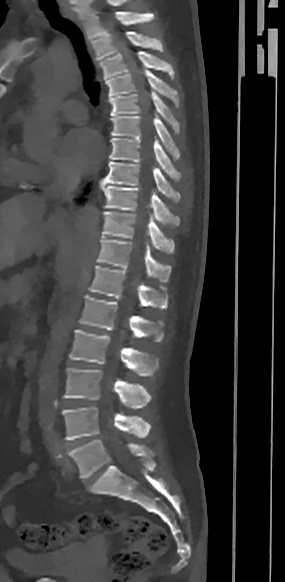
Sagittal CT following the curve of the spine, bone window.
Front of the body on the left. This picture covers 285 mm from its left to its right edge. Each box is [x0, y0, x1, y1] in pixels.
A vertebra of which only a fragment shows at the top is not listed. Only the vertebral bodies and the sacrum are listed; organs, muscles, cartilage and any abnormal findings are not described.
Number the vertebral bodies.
[{"structure": "C7", "location": "[75, 0, 94, 16] (cut by the top edge)"}, {"structure": "T1", "location": "[85, 14, 102, 35]"}, {"structure": "T2", "location": "[94, 34, 115, 53]"}, {"structure": "T3", "location": "[102, 54, 125, 75]"}, {"structure": "T4", "location": "[110, 74, 133, 93]"}, {"structure": "T5", "location": "[113, 94, 138, 113]"}, {"structure": "T6", "location": "[114, 114, 139, 135]"}, {"structure": "T7", "location": "[113, 138, 139, 159]"}, {"structure": "T8", "location": "[106, 162, 139, 183]"}, {"structure": "T9", "location": "[108, 186, 138, 208]"}, {"structure": "T10", "location": "[103, 210, 135, 235]"}, {"structure": "T11", "location": "[100, 238, 132, 264]"}, {"structure": "T12", "location": "[92, 266, 124, 295]"}, {"structure": "L1", "location": "[82, 296, 116, 327]"}, {"structure": "L2", "location": "[72, 330, 108, 360]"}, {"structure": "L3", "location": "[66, 368, 101, 397]"}, {"structure": "L4", "location": "[64, 406, 99, 437]"}, {"structure": "L5", "location": "[73, 438, 109, 475]"}, {"structure": "sacrum and coccyx", "location": "[91, 462, 190, 571]"}]